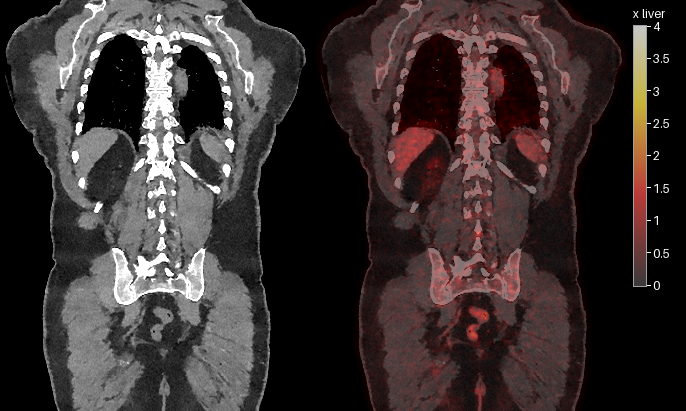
FDG PET/CT, coronal view; CT on the left, PET fused with CT on the right.
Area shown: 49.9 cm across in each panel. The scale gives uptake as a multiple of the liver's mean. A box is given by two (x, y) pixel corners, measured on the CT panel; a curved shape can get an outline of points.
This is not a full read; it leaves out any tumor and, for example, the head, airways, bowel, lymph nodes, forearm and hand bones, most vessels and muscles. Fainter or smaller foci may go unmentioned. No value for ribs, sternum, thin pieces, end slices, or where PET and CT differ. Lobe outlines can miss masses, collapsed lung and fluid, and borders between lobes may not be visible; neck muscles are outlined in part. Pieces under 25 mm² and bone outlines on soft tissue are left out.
The plane lies in the back part of the trunk.
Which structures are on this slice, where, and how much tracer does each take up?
Structures:
- Liver: (79, 127)-(116, 173); here 1.1 times the whole liver's mean
- Lower lobe of the left lung: (177, 47)-(223, 136); about 0.3 x liver
- Lower lobe of the right lung: (82, 57)-(143, 146); about 0.3 x liver
- Upper lobe of the left lung: (186, 45)-(203, 53)
- Upper lobe of the right lung: (89, 32)-(140, 86); about 0.2 x liver
- Spleen: (200, 135)-(221, 160); about 0.9 x liver
- Aorta: (174, 69)-(187, 94)
- Left paraspinal muscles: (167, 167)-(208, 258) and (161, 10)-(180, 35); about 0.2 x liver
- Right paraspinal muscles: (119, 182)-(156, 258) and (136, 7)-(156, 33); about 0.3 x liver
- Left gluteus maximus: (188, 271)-(249, 410); about 0.2 x liver
- Right gluteus maximus: (65, 275)-(137, 410); about 0.3 x liver
- Left gluteus medius: (204, 254)-(220, 290); about 0.2 x liver
- Right gluteus medius: (92, 251)-(114, 303); about 0.2 x liver
- Left iliac bone: (185, 249)-(204, 300); about 0.6 x liver
- Right iliac bone: (112, 247)-(132, 304); about 0.6 x liver
- Sacrum: (130, 264)-(188, 299); about 0.6 x liver
- Left scapula: outline (207, 16) (220, 16) (217, 24) (235, 42) (235, 45) (237, 46) (237, 60) (236, 49) (233, 42) (227, 39) (224, 32) (217, 28) (214, 19) (210, 20) (208, 23) and outline (238, 62) (238, 64) (240, 66) (240, 68) (241, 69) (243, 69) (246, 71) (249, 71) (250, 72) (251, 72) (251, 75) (252, 76) (252, 79) (251, 80) (251, 90) (250, 90) (249, 91) (246, 91) (245, 90) (245, 74) (244, 73) (244, 72) (242, 69) (241, 69) (240, 68) (238, 68)
- Right scapula: outline (102, 1) (104, 1) (103, 8) (97, 10) (92, 18) (86, 20) (78, 31) (78, 36) (74, 42) (75, 58) (64, 86) (62, 86) (60, 70) (68, 65) (72, 59) (73, 42) (80, 25) (93, 14) (86, 4) (92, 2) (98, 5); about 0.5 x liver
- Vertebrae (parts of 16 levels): (157, 12)-(160, 19) and (155, 24)-(160, 31) and (140, 29)-(168, 44) and (170, 30)-(178, 38) and (147, 42)-(154, 53) and (161, 42)-(170, 51) and (147, 60)-(167, 74) and (147, 76)-(168, 88) and (147, 90)-(168, 101) and (147, 104)-(157, 116) and (161, 104)-(167, 114) and (164, 117)-(169, 128) and (149, 120)-(153, 128) and (163, 131)-(173, 154) and (147, 132)-(157, 153) and (145, 150)-(174, 175) and (146, 169)-(151, 180) and (168, 169)-(174, 179) and (155, 181)-(165, 194) and (172, 189)-(174, 194) and (147, 190)-(151, 195) and (159, 200)-(165, 210) and (147, 207)-(151, 216) and (152, 211)-(153, 215) and (158, 219)-(165, 233) and (157, 237)-(165, 249) and (140, 252)-(167, 266); about 0.5 x liver
- Right ribs: (127, 30)-(139, 38) and (96, 32)-(114, 43) and (141, 46)-(147, 53) and (90, 50)-(98, 59) and (146, 56)-(150, 66) and (84, 69)-(91, 78) and (146, 72)-(148, 78) and (80, 85)-(87, 95) and (77, 102)-(82, 113) and (145, 104)-(147, 110) and (143, 116)-(148, 128) and (76, 122)-(81, 134) and (140, 135)-(146, 143) and (72, 151)-(78, 163) and (134, 159)-(143, 171) and (79, 177)-(84, 188) and (94, 202)-(101, 211)
- Left ribs: (179, 32)-(208, 44) and (171, 45)-(180, 53) and (207, 52)-(219, 63) and (167, 57)-(171, 66) and (218, 71)-(225, 80) and (168, 72)-(170, 79) and (221, 85)-(229, 95) and (168, 87)-(170, 95) and (224, 100)-(231, 110) and (169, 101)-(172, 111) and (170, 116)-(176, 125) and (224, 117)-(231, 129) and (174, 135)-(182, 143) and (225, 139)-(232, 151) and (181, 161)-(196, 176) and (222, 165)-(229, 176) and (206, 184)-(219, 193)